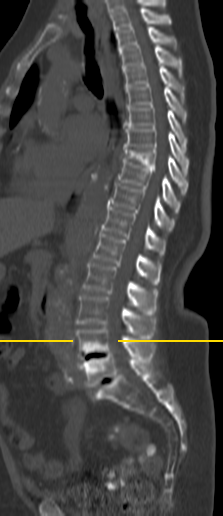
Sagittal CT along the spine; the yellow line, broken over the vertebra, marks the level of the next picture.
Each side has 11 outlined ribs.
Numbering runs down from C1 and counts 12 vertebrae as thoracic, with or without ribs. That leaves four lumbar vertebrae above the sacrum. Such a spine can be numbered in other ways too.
The line runs through the body of L3.
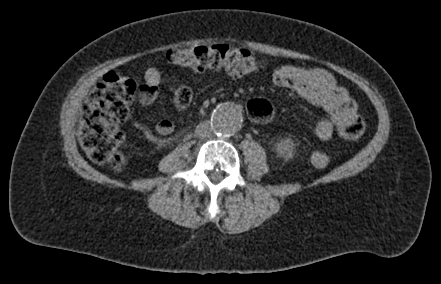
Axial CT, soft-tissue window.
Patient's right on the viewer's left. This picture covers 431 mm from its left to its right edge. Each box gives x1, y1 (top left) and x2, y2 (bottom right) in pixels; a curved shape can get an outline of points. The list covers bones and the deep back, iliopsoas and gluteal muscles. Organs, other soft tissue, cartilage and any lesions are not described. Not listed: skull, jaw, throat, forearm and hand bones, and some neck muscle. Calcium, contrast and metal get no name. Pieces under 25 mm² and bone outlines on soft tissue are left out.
| Structure | Location |
|---|---|
| L3 vertebra | outline 217,140 233,146 239,164 237,174 244,183 235,183 233,188 228,185 221,187 216,194 216,211 211,216 208,184 204,180 188,182 184,177 174,175 191,171 203,144 |
| left deep back muscles | x1=221 y1=189 x2=276 y2=231 |
| right deep back muscles | x1=151 y1=184 x2=207 y2=227 |
| left psoas | x1=241 y1=140 x2=267 y2=177 |
| right psoas | x1=160 y1=141 x2=190 y2=171 |